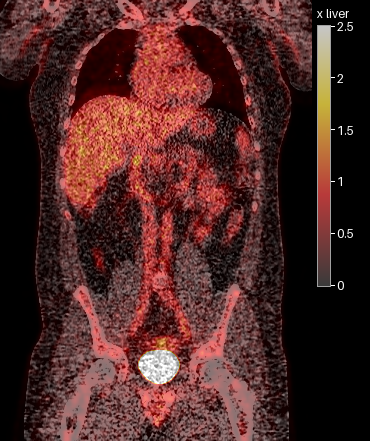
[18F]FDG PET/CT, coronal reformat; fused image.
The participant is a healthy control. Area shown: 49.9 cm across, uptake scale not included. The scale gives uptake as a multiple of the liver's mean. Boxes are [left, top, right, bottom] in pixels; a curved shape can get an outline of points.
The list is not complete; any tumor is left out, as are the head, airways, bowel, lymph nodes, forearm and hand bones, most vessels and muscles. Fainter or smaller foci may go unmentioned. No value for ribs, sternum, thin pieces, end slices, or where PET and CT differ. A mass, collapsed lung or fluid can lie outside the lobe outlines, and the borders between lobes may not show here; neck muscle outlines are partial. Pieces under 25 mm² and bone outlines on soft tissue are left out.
The plane lies in the middle of the trunk.
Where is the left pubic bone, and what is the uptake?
At [162, 391, 174, 408]; mean uptake 0.9 times the liver's.
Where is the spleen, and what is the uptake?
At [235, 132, 254, 166]; mean uptake 0.7 times the liver's.
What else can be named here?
Left gluteus medius: [233, 297, 260, 371]; mean uptake 0.2 times the liver's
Left ventricle: [167, 75, 203, 103]; mean uptake 0.8 times the liver's
Portal and splenic vein: outline 130,145 135,145 136,148 151,157 160,158 162,162 146,162 141,157 135,156 131,151 127,151 and [179, 163, 187, 169]
Stomach: [186, 117, 215, 141]; mean uptake 0.5 times the liver's
Pulmonary artery: [161, 42, 181, 62]; mean uptake 0.9 times the liver's
Right ilium and acetabulum: outline 82,284 87,289 103,335 110,343 120,347 126,357 128,376 123,380 118,380 115,373 118,371 115,368 113,370 107,362 100,361 94,355 93,337 86,312 74,296 75,290; mean uptake 0.7 times the liver's
Left ilium and acetabulum: outline 232,284 236,284 239,293 226,325 222,358 220,361 210,361 203,367 197,367 195,369 195,380 190,381 188,377 190,360 197,349 213,335 225,307 226,294; mean uptake 0.7 times the liver's
Right iliopsoas: [89, 261, 140, 343]; mean uptake 0.3 times the liver's
Right middle lobe: [76, 64, 129, 97]; mean uptake 0.3 times the liver's
Vertebra: [157, 270, 164, 276]
Right ribs: [117, 22, 130, 28] and [98, 34, 103, 39] and [82, 45, 90, 53] and [75, 62, 81, 68] and [71, 76, 76, 84] and [68, 95, 74, 103] and [63, 117, 68, 126] and [60, 147, 64, 156] and [60, 179, 64, 187] and [65, 211, 69, 217]
Right atrium: [130, 66, 160, 103]; mean uptake 0.9 times the liver's
Left humerus: [262, 0, 277, 17]; mean uptake 0.4 times the liver's
Aorta: [143, 40, 164, 75] and [161, 210, 172, 251]; mean uptake 0.9 times the liver's
Myocardium: outline 183,69 203,70 210,79 211,93 205,102 192,109 173,109 165,102 166,94 173,103 189,104 199,100 204,93 202,79 198,75 179,74 180,70; mean uptake 0.7 times the liver's
Left ribs: [186, 19, 199, 24] and [214, 29, 220, 34] and [227, 45, 234, 52] and [235, 62, 240, 68] and [240, 76, 245, 84] and [244, 95, 249, 103] and [249, 116, 253, 126] and [254, 141, 259, 150] and [256, 171, 259, 179] and [252, 202, 256, 210]
Left lower lobe: [200, 97, 249, 128]; mean uptake 0.2 times the liver's
Right femur: outline 94,359 109,360 114,366 114,376 108,383 94,384 90,388 90,395 79,433 74,440 61,440 59,433 60,423 66,401 74,395 76,381 80,382 82,380; mean uptake 0.3 times the liver's
Left femur: [199, 360, 254, 440]; mean uptake 0.4 times the liver's
Right thyroid lobe: [152, 0, 157, 3]
Right gluteus minimus: [76, 311, 89, 361]; mean uptake 0.2 times the liver's
Liver: [63, 98, 196, 210]; mean uptake on this slice 1.0 times the whole liver's mean
Left upper lobe: [180, 28, 242, 100]; mean uptake 0.2 times the liver's
Right iliac vein: outline 145,280 148,280 147,301 139,323 132,330 133,319; mean uptake 0.9 times the liver's
Right clavicle: [117, 0, 143, 22]; mean uptake 0.6 times the liver's
Urinary bladder: [139, 355, 175, 377]; peak above 2.5 times the liver's mean, the top of the scale
Right lower lobe: outline 103,91 127,92 129,97 128,99 117,96 95,97 82,104 71,118 75,98 89,92
Pancreas: [180, 147, 203, 169] and [147, 163, 162, 181]; mean uptake 0.7 times the liver's
Right gluteus medius: [52, 300, 78, 377]; mean uptake 0.2 times the liver's
Left iliopsoas: [176, 243, 225, 343]; mean uptake 0.3 times the liver's
Left gluteus minimus: [225, 318, 245, 374]; mean uptake 0.2 times the liver's
Right upper lobe: [80, 31, 134, 69]; mean uptake 0.3 times the liver's
Left atrium: [164, 75, 175, 93]
Right humerus: [44, 0, 59, 12]; mean uptake 0.4 times the liver's
Left clavicle: [179, 0, 199, 12]
Left iliac vein: outline 163,289 167,289 170,292 175,304 182,312 189,328 189,337 183,336 179,319 165,304 159,292; mean uptake 0.9 times the liver's
Right pubic bone: [139, 390, 150, 406]; mean uptake 0.9 times the liver's
Inferior vena cava: [138, 195, 156, 255] and [142, 105, 148, 109]; mean uptake 0.8 times the liver's
Left thyroid lobe: [158, 0, 164, 5]